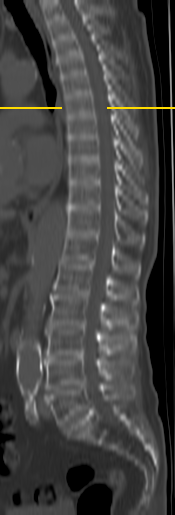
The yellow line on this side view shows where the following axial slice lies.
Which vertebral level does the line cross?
The line crosses the T6 vertebral body.
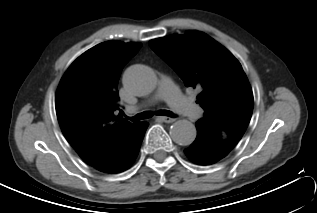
CT, axial slice, soft-tissue window.
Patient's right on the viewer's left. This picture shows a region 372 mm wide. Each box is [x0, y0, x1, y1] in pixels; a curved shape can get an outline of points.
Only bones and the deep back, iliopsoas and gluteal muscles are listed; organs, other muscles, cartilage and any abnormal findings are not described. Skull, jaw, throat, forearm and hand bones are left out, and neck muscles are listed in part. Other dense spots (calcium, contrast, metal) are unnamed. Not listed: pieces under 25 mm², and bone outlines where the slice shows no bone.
On this slice:
Part of T5: [160, 173, 164, 184]
T6 vertebra: [145, 125, 172, 153] and [146, 159, 175, 173]
Left 3rd rib: [233, 52, 247, 70]
Left 4th rib: [252, 88, 258, 103]
Left 5th rib: [250, 114, 257, 129]
Left 6th rib: [235, 139, 247, 154]
Left 7th rib: [175, 154, 217, 172]
Right 3rd rib: [67, 45, 92, 65]
Right 4th rib: [50, 100, 56, 124]
Right 5th rib: [57, 135, 69, 153]
Right 6th rib: [74, 160, 89, 174]
Right 7th rib: [118, 153, 144, 179]
Sternum: [140, 27, 165, 40]
Left scapula: outline 276,119 281,120 283,122 282,125 268,134 256,152 243,158 237,164 233,176 230,171 235,164 242,157 251,154 259,146
Right scapula: outline 37,141 42,141 53,151 67,170 85,178 91,188 80,177 68,173 52,153 43,152 36,148 35,143
Left deep back muscles: [167, 168, 192, 184]
Right deep back muscles: [132, 170, 157, 187]